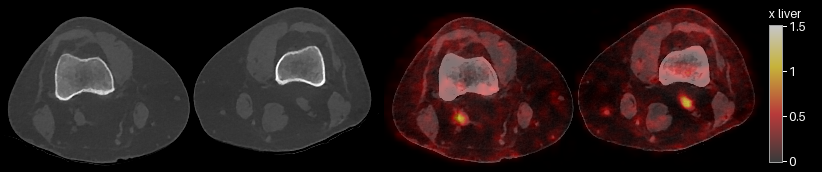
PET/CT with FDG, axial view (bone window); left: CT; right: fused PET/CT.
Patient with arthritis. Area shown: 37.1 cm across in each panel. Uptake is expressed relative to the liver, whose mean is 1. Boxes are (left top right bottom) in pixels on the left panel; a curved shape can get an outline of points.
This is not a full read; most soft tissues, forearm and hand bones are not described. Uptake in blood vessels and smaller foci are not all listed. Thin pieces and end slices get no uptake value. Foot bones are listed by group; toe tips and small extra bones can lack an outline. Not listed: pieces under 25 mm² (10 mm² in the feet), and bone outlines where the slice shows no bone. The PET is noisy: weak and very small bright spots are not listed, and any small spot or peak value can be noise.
At or near the knees.
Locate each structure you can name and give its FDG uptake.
[{"structure": "left femur", "location": "(275 44 326 86)", "uptake": "mean uptake 0.3 times the liver's"}, {"structure": "right femur", "location": "(54 52 114 100)", "uptake": "mean uptake 0.1 times the liver's"}]